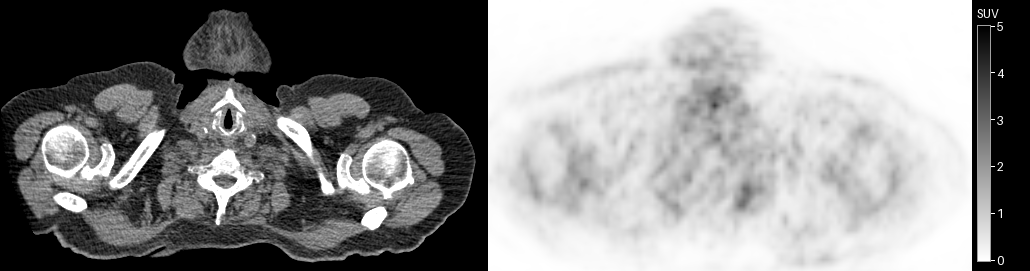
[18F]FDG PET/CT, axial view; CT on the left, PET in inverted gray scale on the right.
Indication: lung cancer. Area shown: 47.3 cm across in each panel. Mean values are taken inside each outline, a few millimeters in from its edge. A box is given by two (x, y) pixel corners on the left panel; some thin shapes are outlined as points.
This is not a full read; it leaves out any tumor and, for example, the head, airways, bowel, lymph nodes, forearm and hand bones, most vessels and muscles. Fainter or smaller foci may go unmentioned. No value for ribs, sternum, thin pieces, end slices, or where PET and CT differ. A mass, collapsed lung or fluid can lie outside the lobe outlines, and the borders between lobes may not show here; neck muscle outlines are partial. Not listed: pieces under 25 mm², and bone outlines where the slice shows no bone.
Level of the lower cervical spine.
The left deep back muscles (part) are at (229, 189)-(260, 219), SUVmean 1.5. Right deep back muscles (part), (178, 185)-(213, 215), SUVmean 1.2. Left clavicle, outline (281, 118) (297, 123) (306, 131) (316, 164) (279, 126) (278, 120) and (318, 169)-(339, 194), SUVmean 0.7. Right clavicle outline (161, 131) (160, 140) (134, 176) (123, 186) (110, 188) (106, 180) (128, 162) (149, 135): SUVmean 1.1. The left humerus is at (362, 139)-(412, 197), SUVmean 0.8. Right humerus (41, 125)-(89, 179): SUVmean 0.8. The left scapula is at (337, 155)-(372, 195) and (362, 206)-(386, 228), SUVmean 1.3. Right scapula (77, 144)-(113, 181) and (53, 192)-(85, 211): SUVmean 1.4. Cervical vertebrae (parts of two levels) (221, 151)-(234, 158) and outline (219, 155) (234, 159) (263, 176) (231, 195) (220, 221) (216, 223) (218, 200) (215, 192) (201, 185) (198, 175) (189, 167) (206, 167): SUVmean 1.1.
A focus of increased uptake lies in the lower neck, near the midline, in front of the spine, at (224, 102)-(229, 107); peak SUV 3.9 in this picture.